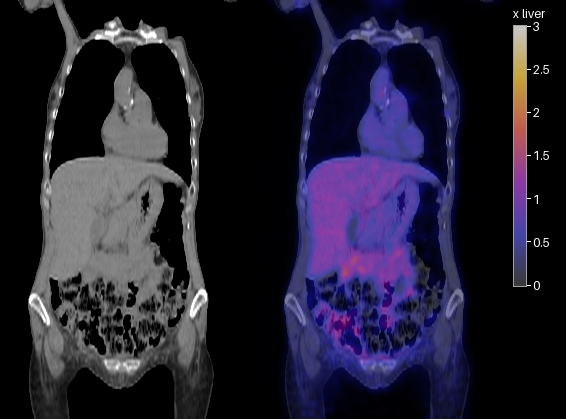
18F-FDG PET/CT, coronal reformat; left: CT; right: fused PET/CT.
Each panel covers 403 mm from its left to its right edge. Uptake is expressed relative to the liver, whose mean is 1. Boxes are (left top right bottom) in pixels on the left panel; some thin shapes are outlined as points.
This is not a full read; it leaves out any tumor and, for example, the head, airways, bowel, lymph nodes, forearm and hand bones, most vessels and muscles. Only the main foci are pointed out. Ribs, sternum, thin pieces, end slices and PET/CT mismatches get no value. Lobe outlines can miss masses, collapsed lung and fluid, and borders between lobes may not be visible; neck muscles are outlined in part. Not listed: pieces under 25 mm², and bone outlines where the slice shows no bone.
The plane lies in the front part of the trunk.
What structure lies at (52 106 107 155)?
Right middle lobe, mean uptake 0.2 times the liver's.
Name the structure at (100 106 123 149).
Right atrium, mean uptake 0.6 times the liver's.
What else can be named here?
Left ribs: (172 50 176 55) and (180 69 184 74) and (186 94 189 102) and (190 119 194 127) and (190 138 194 146) and (191 159 195 168) and (189 184 194 196)
Right upper lobe: (61 41 123 108); mean uptake 0.1 times the liver's
Right gluteus minimus: (37 316 41 324)
Left lower lobe: (164 141 190 183); mean uptake 0.2 times the liver's
Left pubic bone near the pubic tubercle: (123 360 138 371)
Right pubic bone near the pubic tubercle: (104 360 119 368)
Gallbladder: (90 216 101 243); mean uptake 0.4 times the liver's
Right ribs: (67 66 71 74) and (59 88 63 96) and (53 109 57 118) and (49 131 52 140) and (45 153 50 162)
Liver: (51 156 170 280); mean uptake on this slice 1.0 times the whole liver's mean
Junction of the right ventricular outflow tract and the main pulmonary artery: (134 91 151 121); mean uptake 0.7 times the liver's
Right ventricle: (116 125 143 155); mean uptake 0.7 times the liver's
Left iliopsoas: (178 313 190 346)
Left ilium: (190 288 206 318); mean uptake 0.2 times the liver's
Sternum: (111 28 148 43)
Right lower lobe: outline 61,147 83,147 84,150 93,150 94,153 101,153 101,155 73,155 72,158 64,158 63,162 59,162 51,171 52,150 60,150
Myocardium: (133 122 169 158)
Right clavicle: (110 25 113 30)
Pancreas: outline 130,200 135,200 133,218 129,218 128,221 124,221 122,218 121,221 117,221 111,228 110,234 107,234 108,228 114,224 116,213 123,213
Left upper lobe: (131 44 189 155); mean uptake 0.1 times the liver's
Right iliopsoas: (49 325 64 355); mean uptake 0.3 times the liver's
Aorta: (114 69 132 118); mean uptake 0.7 times the liver's
Right ilium: (29 294 49 324); mean uptake 0.3 times the liver's
Left ventricle: (142 128 165 155); mean uptake 0.7 times the liver's
Stomach: (129 178 163 243); mean uptake 0.7 times the liver's